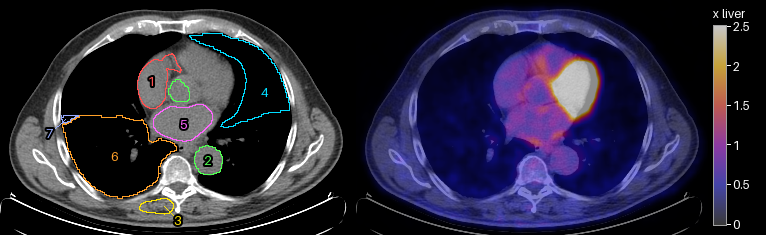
PET/CT with FDG, transverse slice; CT on the left, PET fused with CT on the right.
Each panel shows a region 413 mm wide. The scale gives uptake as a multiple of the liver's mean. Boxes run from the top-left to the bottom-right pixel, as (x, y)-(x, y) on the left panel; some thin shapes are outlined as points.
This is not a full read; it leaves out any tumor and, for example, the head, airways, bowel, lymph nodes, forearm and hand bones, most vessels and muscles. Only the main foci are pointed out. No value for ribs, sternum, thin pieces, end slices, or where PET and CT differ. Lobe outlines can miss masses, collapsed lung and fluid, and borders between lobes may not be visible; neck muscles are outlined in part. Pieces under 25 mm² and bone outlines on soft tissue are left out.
The slice passes through the chest.
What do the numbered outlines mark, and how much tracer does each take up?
1: right atrium, about 0.8 x liver
2: aorta, about 0.7 x liver
3: right paraspinal muscles, about 0.4 x liver
4: upper lobe of the left lung, about 0.2 x liver
5: left atrium, about 0.8 x liver
6: lower lobe of the right lung, about 0.3 x liver
7: upper lobe of the right lung
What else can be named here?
Lower lobe of the left lung: (199, 111)-(290, 195); about 0.3 x liver
Middle lobe of the right lung: (61, 32)-(179, 119); about 0.2 x liver
Heart muscle: (198, 64)-(236, 110); peak above the display maximum of 2.5 x liver
Right ventricle: (173, 45)-(219, 81); about 1.0 x liver
Left paraspinal muscles: (183, 197)-(220, 214); about 0.4 x liver
Left scapula: outline (320, 136) (322, 136) (322, 142) (318, 149) (300, 166) (290, 171) (290, 168) (301, 163) (305, 159) (310, 145)
Right scapula: outline (34, 149) (39, 151) (46, 158) (63, 181) (71, 183) (73, 186) (61, 182) (49, 165) (36, 160) (33, 154)
Sternum: (156, 21)-(188, 32)
Vertebrae (parts of three levels): (163, 156)-(192, 184) and (184, 187)-(192, 192) and (164, 188)-(173, 192) and (162, 190)-(195, 205) and (175, 206)-(179, 211); about 0.6 x liver
Right ribs: (85, 37)-(109, 54) and (53, 93)-(60, 125) and (57, 141)-(69, 164) and (74, 174)-(99, 199) and (127, 180)-(163, 202)
Left ribs: (242, 34)-(258, 45) and (282, 74)-(294, 104) and (286, 125)-(295, 151) and (263, 163)-(283, 191) and outline (194, 179) (204, 189) (230, 197) (231, 200) (217, 199) (201, 193) (194, 187)